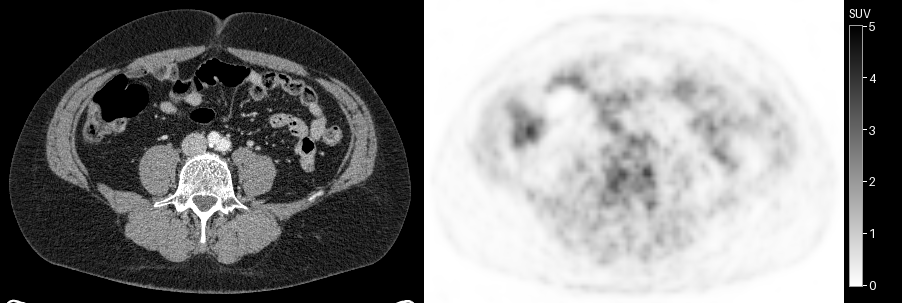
FDG PET/CT, transverse slice; CT on the left, PET in inverted gray scale on the right.
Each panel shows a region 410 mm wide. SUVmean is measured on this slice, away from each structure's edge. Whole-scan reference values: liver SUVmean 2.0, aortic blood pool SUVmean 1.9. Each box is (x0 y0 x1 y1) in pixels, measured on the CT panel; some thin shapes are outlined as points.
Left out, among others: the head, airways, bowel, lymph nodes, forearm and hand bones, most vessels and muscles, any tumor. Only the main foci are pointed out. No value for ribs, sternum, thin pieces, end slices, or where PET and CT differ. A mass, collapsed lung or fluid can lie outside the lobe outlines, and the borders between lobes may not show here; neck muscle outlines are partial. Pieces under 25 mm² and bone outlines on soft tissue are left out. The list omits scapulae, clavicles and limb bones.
Abdominal level.
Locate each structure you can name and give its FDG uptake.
[{"structure": "left iliac artery", "location": "(217 137 230 150)"}, {"structure": "right iliac artery", "location": "(208 133 219 146)"}, {"structure": "inferior vena cava", "location": "(181 133 205 155)", "uptake": "SUVmean about 1.4, below the liver"}, {"structure": "left deep back muscles", "location": "(211 210 277 259)", "uptake": "SUVmean about 1.0"}, {"structure": "right deep back muscles", "location": "(128 210 199 258)", "uptake": "SUVmean about 0.9"}, {"structure": "left psoas", "location": "(234 150 273 195)", "uptake": "SUVmean about 0.9"}, {"structure": "right psoas", "location": "(141 147 177 193)", "uptake": "SUVmean about 1.0"}, {"structure": "vertebra", "location": "outline 206,153 225,160 233,195 248,209 234,207 228,213 214,210 205,219 203,239 200,216 191,207 178,212 173,202 154,205 177,192 185,163", "uptake": "SUVmean about 2.3"}]